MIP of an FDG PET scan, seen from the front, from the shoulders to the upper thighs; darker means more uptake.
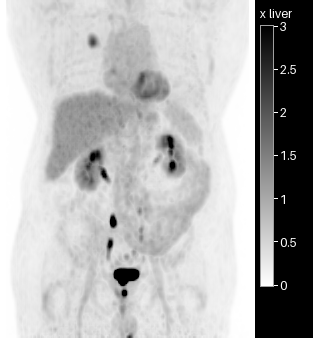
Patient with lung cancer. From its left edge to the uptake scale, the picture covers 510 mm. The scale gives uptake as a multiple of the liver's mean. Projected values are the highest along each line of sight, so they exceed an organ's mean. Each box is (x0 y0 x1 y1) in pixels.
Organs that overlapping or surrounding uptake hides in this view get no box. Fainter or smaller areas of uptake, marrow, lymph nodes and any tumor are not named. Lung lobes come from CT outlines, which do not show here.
| Structure | Location | Uptake |
|---|---|---|
| heart | (99 57 170 98) | peak uptake 2.2 times the liver's mean |
| liver | (43 87 148 185) | projected value about 1.1 x the liver's mean |
| spleen | (153 92 201 143) | projected value about 0.7 x the liver's mean |
| left kidney | (152 119 187 178) | peak over 3 x liver, where the scale ends |
| right kidney | (75 139 109 193) | peak over 3 x liver, where the scale ends |
| urinary bladder | (108 264 140 285) | peak over 3 x liver, where the scale ends |
There is a focus of increased uptake in the chest, right of the midline (peak uptake 2.2 times the liver's mean), at (88 37 97 48).
Further areas of uptake project over the abdomen or pelvis at (109 214 117 228), (107 239 113 250) and (121 289 127 298); brightest of these: peak over 3 x liver, where the scale ends.